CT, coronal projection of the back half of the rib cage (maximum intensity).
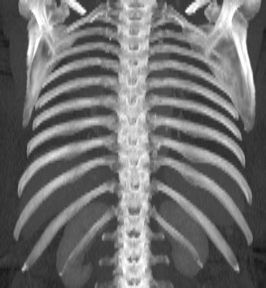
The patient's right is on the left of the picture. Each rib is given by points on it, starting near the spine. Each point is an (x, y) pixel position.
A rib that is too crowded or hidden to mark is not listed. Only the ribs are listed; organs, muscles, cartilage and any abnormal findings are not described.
Right rib 1: (108, 9)
Left rib 1: (166, 10)
Right rib 2: (107, 18) (85, 17)
Left rib 2: (165, 21)
Right rib 3: (105, 32) (85, 33)
Left rib 3: (164, 33) (184, 38)
Right rib 4: (105, 47) (84, 48)
Left rib 4: (163, 48) (184, 51)
Right rib 5: (104, 62) (83, 63) (62, 70)
Left rib 5: (162, 64) (183, 67) (203, 75)
Right rib 6: (103, 81) (82, 82) (61, 89)
Left rib 6: (161, 82) (182, 84) (203, 91)
Right rib 7: (103, 101) (82, 103) (61, 108)
Left rib 7: (161, 100) (182, 104) (203, 109)
Right rib 8: (103, 121) (82, 123) (62, 129)
Left rib 8: (161, 121) (182, 126) (203, 132)
Right rib 9: (104, 141) (83, 146) (63, 152)
Left rib 9: (162, 141) (184, 150) (204, 156)
Right rib 10: (105, 159) (84, 168) (64, 179)
Left rib 10: (163, 159) (184, 171) (205, 182)
Right rib 11: (105, 187) (84, 200) (63, 218)
Left rib 11: (164, 188) (184, 204) (204, 222)
Right rib 12: (104, 218) (83, 242) (62, 270)
Left rib 12: (162, 223) (183, 241)